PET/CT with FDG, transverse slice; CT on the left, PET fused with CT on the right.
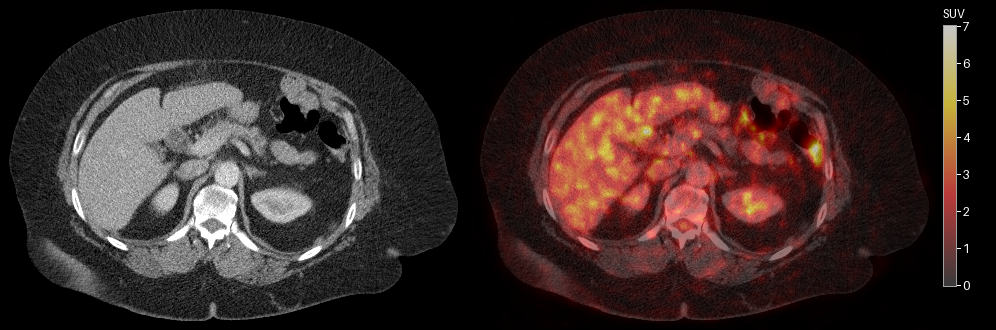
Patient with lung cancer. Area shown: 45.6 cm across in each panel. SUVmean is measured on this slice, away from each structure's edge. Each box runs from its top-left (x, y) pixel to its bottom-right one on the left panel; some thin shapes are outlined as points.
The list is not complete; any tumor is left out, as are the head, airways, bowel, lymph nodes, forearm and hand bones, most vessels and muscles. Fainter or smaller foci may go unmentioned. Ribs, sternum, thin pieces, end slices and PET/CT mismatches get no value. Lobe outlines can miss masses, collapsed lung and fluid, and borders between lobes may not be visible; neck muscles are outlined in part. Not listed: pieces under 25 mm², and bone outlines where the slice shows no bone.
Abdomen.
The left adrenal gland is at (245, 167) to (264, 178). Right adrenal gland: (174, 171) to (189, 180). Left kidney, (251, 190) to (310, 223), SUVmean about 2.9. Right kidney, (154, 185) to (176, 210), SUVmean about 2.9. Liver, (79, 82) to (243, 230), SUVmean about 3.1. The pancreas is at (202, 121) to (266, 157), SUVmean about 1.9. Stomach (228, 102) to (258, 123): SUVmean about 2.9. Aorta, (214, 162) to (238, 187), SUVmean about 1.8. Inferior vena cava, (180, 159) to (207, 178), SUVmean about 2.3. Portal and splenic vein, (188, 138) to (223, 155) and (236, 141) to (250, 157), SUVmean about 2.3. Left deep back muscles (214, 242) to (279, 281): SUVmean about 0.9. The right deep back muscles are at (134, 241) to (204, 274), SUVmean about 0.9. Vertebra (194, 194) to (235, 247): SUVmean about 2.4. Right ribs at (73, 133) to (82, 153) and (73, 190) to (84, 220) and (169, 221) to (192, 240) and (108, 238) to (127, 249). Left ribs at (354, 162) to (361, 180) and (345, 204) to (355, 227) and (232, 223) to (255, 249) and (297, 247) to (320, 260).
On PET there is increased uptake at (276, 206) to (281, 212), in or next to the left kidney (peak SUV 6.0 in this picture).
There is increased uptake outside the named organs at (339, 142) to (348, 162) (peak SUV 6.9 in this picture). Uptake is also increased at (170, 127) to (180, 135) (peak SUV 6.9 in this picture).